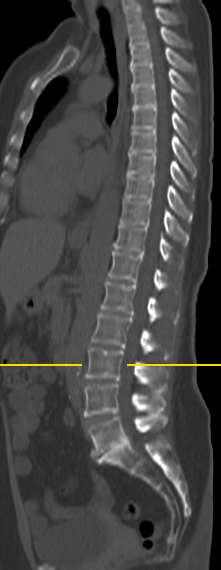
The yellow line on this side view shows where the following axial slice lies.
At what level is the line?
The line runs through the body of L3.
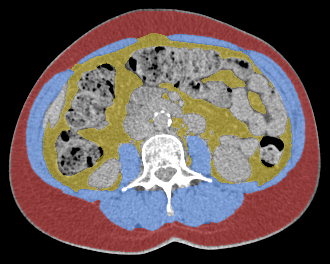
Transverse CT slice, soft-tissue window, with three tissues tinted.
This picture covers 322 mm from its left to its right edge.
Cross-sectional areas at the third lumbar vertebra:
Yellow: visceral fat, 91 cm²
Red: subcutaneous fat, 167 cm²
Blue: skeletal muscle, 114 cm²